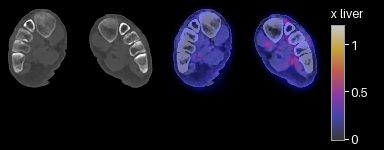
18F-FDG PET/CT, axial view (bone window); left: CT; right: fused PET/CT.
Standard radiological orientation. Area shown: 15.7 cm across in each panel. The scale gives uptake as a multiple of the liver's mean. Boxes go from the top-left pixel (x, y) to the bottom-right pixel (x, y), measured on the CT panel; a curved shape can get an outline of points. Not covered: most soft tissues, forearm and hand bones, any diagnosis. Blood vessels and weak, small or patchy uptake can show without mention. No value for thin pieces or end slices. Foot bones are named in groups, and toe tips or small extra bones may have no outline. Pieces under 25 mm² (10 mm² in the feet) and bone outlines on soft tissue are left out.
Ankle or foot level.
Structures:
- Left metatarsal bones: (98, 18) to (147, 72); mean uptake 0.1 times the liver's
- Right metatarsal bones: (12, 12) to (54, 71); mean uptake 0.1 times the liver's